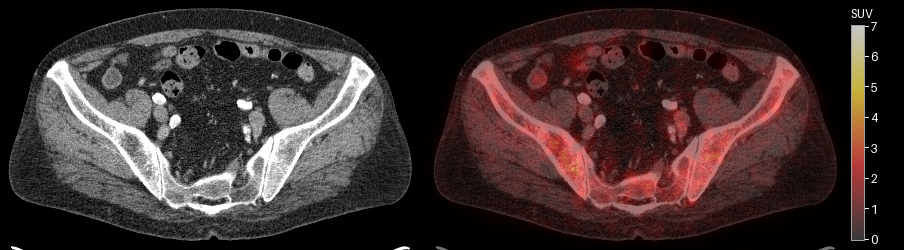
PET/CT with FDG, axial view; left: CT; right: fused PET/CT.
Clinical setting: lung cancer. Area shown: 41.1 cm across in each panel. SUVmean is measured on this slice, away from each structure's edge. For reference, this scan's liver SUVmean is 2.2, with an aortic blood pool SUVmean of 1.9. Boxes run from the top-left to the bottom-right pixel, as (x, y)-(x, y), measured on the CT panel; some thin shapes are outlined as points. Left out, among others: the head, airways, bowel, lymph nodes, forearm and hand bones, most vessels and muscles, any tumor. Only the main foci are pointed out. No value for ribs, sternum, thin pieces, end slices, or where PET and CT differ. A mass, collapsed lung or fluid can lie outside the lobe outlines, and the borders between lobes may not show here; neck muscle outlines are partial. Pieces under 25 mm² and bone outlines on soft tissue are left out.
The slice passes through the pelvis.
| Structure | Location | Uptake |
|---|---|---|
| left iliac artery | (238, 101)-(251, 108) | - |
| right iliac artery | (152, 93)-(163, 103) | - |
| left iliac vein | (250, 110)-(265, 128) | - |
| right iliac vein | (153, 106)-(166, 120) | - |
| left gluteus maximus | (272, 163)-(352, 212) | SUVmean about 0.6 |
| right gluteus maximus | outline (56, 158) (83, 164) (112, 180) (149, 193) (166, 210) (166, 216) (149, 216) (73, 188) (53, 169) | SUVmean about 0.7 |
| left gluteus medius | outline (372, 95) (379, 101) (380, 109) (379, 126) (372, 142) (362, 151) (338, 155) (319, 168) (296, 176) (295, 169) (301, 158) (316, 143) (349, 123) | SUVmean about 0.8 |
| right gluteus medius | outline (41, 106) (51, 107) (76, 133) (120, 156) (126, 168) (110, 171) (97, 163) (50, 148) (39, 128) (38, 110) | SUVmean about 0.9 |
| left gluteus minimus | (323, 116)-(348, 134) | - |
| right gluteus minimus | outline (52, 86) (58, 90) (66, 106) (108, 143) (82, 134) (62, 119) (53, 103) | SUVmean about 1.0 |
| left iliopsoas | (269, 73)-(346, 126) | SUVmean about 0.8 |
| right iliopsoas | (79, 83)-(149, 125) | SUVmean about 0.8 |
| left ilium | outline (352, 56) (369, 67) (371, 79) (345, 117) (312, 136) (274, 197) (264, 200) (264, 178) (272, 149) (270, 141) (281, 130) (314, 120) (332, 105) (346, 85) | SUVmean about 2.1 |
| right ilium | outline (58, 61) (68, 64) (69, 74) (90, 104) (113, 120) (140, 130) (154, 146) (160, 169) (160, 191) (153, 194) (133, 172) (118, 147) (73, 112) (61, 87) (47, 75) | SUVmean about 2.1 |
| sacrum | outline (267, 141) (271, 143) (271, 149) (260, 196) (254, 203) (236, 203) (209, 214) (192, 208) (188, 203) (173, 208) (164, 199) (158, 150) (168, 164) (166, 168) (172, 179) (181, 186) (189, 187) (204, 178) (229, 173) (232, 188) (240, 190) (250, 180) (249, 161) | SUVmean about 1.8 |